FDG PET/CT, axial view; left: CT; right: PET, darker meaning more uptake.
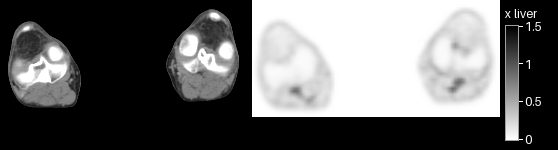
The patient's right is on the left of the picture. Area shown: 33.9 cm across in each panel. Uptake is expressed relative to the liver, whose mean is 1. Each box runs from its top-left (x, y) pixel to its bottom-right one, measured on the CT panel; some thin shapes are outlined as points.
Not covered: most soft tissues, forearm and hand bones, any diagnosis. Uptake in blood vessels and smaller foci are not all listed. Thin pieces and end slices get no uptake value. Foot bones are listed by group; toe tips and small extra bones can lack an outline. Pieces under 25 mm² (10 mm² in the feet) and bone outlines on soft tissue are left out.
At or near the knees.
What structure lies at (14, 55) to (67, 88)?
Right tibia, mean uptake 0.1 times the liver's.
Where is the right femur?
At (46, 44) to (64, 62).
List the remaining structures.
Left tibia: (181, 48) to (229, 74); mean uptake 0.1 times the liver's
Right patella: (23, 26) to (29, 30)
Left patella: (210, 12) to (219, 19)
Left femur: (179, 33) to (199, 57) and (217, 41) to (232, 60); mean uptake 0.1 times the liver's